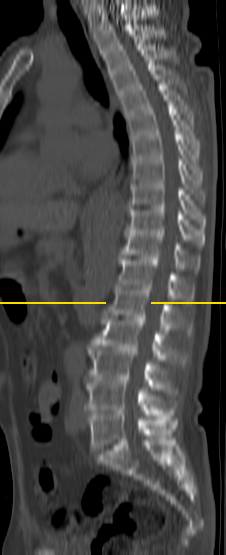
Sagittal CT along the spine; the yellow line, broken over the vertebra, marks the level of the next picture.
The slice is at L1.
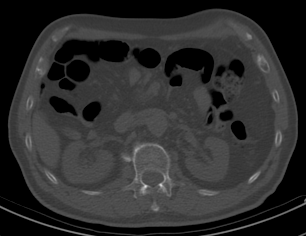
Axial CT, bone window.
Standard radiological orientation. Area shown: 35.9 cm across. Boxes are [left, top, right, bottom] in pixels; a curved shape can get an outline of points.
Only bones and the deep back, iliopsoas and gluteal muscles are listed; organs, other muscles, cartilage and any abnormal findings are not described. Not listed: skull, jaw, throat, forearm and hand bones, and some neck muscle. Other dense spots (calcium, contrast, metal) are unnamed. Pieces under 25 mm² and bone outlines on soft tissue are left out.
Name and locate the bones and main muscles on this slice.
Anatomy:
Part of T12: [151, 203, 158, 210] and [158, 188, 163, 191]
L1 vertebra: [124, 143, 181, 197]
Left 9th rib: [272, 90, 279, 102]
Left 10th rib: [275, 131, 281, 146]
Left 11th rib: [248, 171, 259, 183]
Left 12th rib: [198, 190, 218, 195]
Right 9th rib: [26, 96, 32, 109]
Right 10th rib: [26, 134, 30, 149]
Right 11th rib: [45, 170, 56, 183]
Right 12th rib: [82, 191, 99, 194]
Left deep back muscles: [162, 188, 226, 212]
Right deep back muscles: [74, 193, 148, 214]
Right psoas: [123, 167, 130, 177]